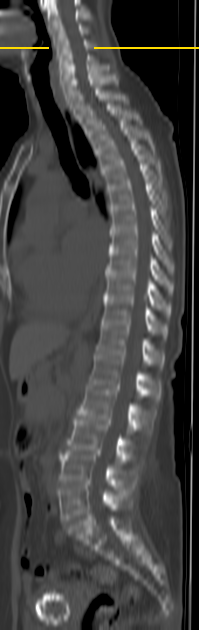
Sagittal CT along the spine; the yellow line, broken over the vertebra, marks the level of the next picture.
Level: C4.
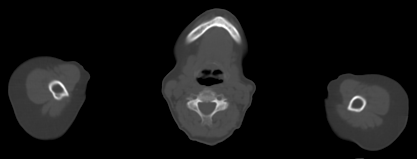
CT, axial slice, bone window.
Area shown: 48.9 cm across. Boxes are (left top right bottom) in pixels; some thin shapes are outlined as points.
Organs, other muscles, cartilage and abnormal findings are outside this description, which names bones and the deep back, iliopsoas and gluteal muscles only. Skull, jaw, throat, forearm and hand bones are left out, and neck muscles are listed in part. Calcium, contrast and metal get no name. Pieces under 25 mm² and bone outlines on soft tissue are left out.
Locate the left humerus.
At (348 94 366 111).
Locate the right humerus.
At (47 79 67 99).
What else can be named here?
C4 vertebra: (187 90 228 125)